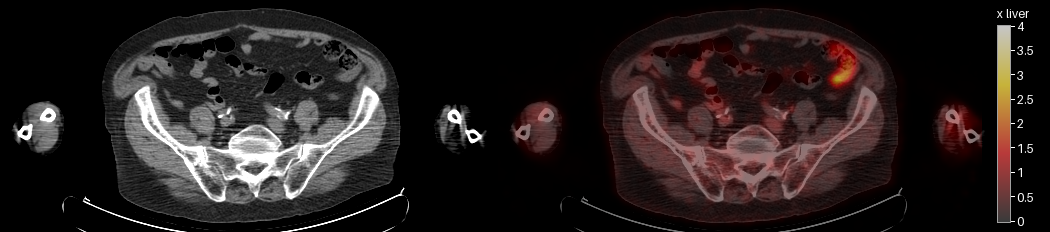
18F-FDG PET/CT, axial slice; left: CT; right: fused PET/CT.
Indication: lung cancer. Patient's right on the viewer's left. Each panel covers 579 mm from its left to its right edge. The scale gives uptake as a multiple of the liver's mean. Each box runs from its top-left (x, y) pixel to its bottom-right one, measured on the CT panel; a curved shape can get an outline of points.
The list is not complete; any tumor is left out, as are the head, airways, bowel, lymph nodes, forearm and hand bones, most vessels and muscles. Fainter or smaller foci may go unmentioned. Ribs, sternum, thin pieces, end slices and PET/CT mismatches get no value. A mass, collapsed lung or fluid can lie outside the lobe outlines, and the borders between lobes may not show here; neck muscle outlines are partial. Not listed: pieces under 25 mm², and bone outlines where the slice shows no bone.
The slice passes through the pelvis.
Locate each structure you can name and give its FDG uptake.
On this slice:
Left iliac artery: (266, 105) to (290, 119)
Right iliac artery: (218, 110) to (228, 117)
Left iliac vein: (267, 117) to (286, 132)
Right iliac vein: (220, 118) to (229, 127)
Left deep back muscles: (261, 180) to (282, 200); mean uptake 0.4 times the liver's
Right deep back muscles: (227, 184) to (250, 203); mean uptake 0.3 times the liver's
Left gluteus maximus: (309, 169) to (344, 195); mean uptake 0.3 times the liver's
Right gluteus maximus: (160, 178) to (199, 201); mean uptake 0.3 times the liver's
Left gluteus medius: outline (379, 112) (383, 116) (383, 127) (376, 145) (364, 154) (318, 173) (327, 157) (338, 146) (365, 129); mean uptake 0.3 times the liver's
Right gluteus medius: outline (128, 121) (134, 123) (144, 137) (182, 162) (190, 177) (155, 168) (143, 161) (128, 140) (125, 130); mean uptake 0.4 times the liver's
Right gluteus minimus: outline (134, 109) (137, 111) (140, 122) (156, 138) (156, 141) (147, 138) (138, 129) (135, 124)
Left iliacus: outline (356, 96) (359, 104) (352, 122) (326, 139) (314, 141) (312, 137) (330, 118) (347, 116); mean uptake 0.3 times the liver's
Left psoas: (294, 101) to (318, 130); mean uptake 0.2 times the liver's
Right iliopsoas: (156, 107) to (214, 144); mean uptake 0.3 times the liver's
Left ilium: outline (365, 87) (378, 99) (368, 121) (337, 143) (323, 157) (296, 196) (287, 197) (284, 181) (290, 168) (301, 158) (304, 145) (324, 144) (347, 128) (357, 114); mean uptake 0.4 times the liver's
Right ilium: outline (146, 86) (161, 126) (181, 144) (202, 147) (203, 159) (208, 169) (225, 187) (223, 200) (215, 201) (210, 198) (183, 158) (145, 126) (135, 95); mean uptake 0.5 times the liver's
Sacrum: (203, 143) to (301, 195); mean uptake 0.5 times the liver's
Vertebra: (231, 125) to (280, 146); mean uptake 0.5 times the liver's
There is also increased uptake at (335, 70) to (351, 83) (peak uptake 2.8 times the liver's mean), outside the named organs.